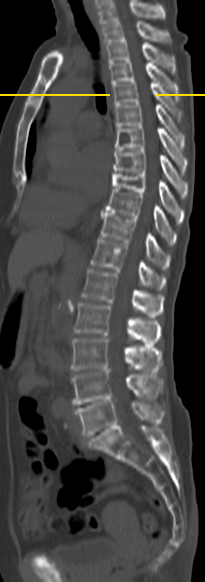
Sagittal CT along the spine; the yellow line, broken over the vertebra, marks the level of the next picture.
The line runs through the body of T5.
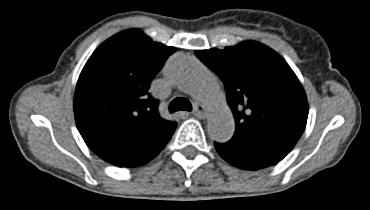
Axial CT, soft-tissue window.
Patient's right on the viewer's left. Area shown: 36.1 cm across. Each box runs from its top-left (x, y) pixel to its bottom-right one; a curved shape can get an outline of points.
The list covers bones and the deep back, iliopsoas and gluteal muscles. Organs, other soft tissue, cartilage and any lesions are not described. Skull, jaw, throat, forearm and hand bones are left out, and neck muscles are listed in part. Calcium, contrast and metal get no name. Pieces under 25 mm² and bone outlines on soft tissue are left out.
| Structure | Location |
|---|---|
| part of T4 | (186, 179) to (190, 186) |
| T5 vertebra | (174, 119) to (205, 150) and (172, 153) to (207, 176) |
| left 3rd rib | (285, 56) to (302, 82) |
| left 4th rib | (306, 108) to (315, 136) |
| left 5th rib | (271, 150) to (298, 175) |
| left 6th rib | (207, 146) to (211, 156) |
| right 3rd rib | (72, 43) to (94, 84) |
| right 4th rib | (72, 128) to (90, 156) |
| right 5th rib | (106, 168) to (128, 179) |
| sternum | (167, 32) to (209, 49) |
| left scapula | outline (337, 115) (343, 118) (342, 123) (324, 135) (317, 150) (297, 166) (284, 182) (286, 172) (315, 149) (323, 131) |
| right scapula | outline (32, 115) (41, 115) (48, 120) (56, 142) (84, 165) (94, 183) (86, 180) (83, 167) (73, 157) (57, 147) (49, 129) (34, 123) |
| left deep back muscles | (194, 165) to (224, 187) |
| right deep back muscles | (152, 165) to (184, 186) |